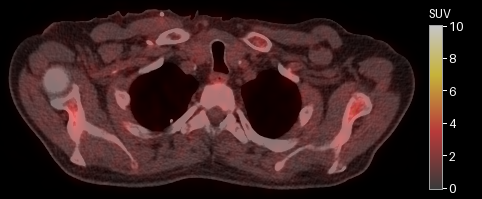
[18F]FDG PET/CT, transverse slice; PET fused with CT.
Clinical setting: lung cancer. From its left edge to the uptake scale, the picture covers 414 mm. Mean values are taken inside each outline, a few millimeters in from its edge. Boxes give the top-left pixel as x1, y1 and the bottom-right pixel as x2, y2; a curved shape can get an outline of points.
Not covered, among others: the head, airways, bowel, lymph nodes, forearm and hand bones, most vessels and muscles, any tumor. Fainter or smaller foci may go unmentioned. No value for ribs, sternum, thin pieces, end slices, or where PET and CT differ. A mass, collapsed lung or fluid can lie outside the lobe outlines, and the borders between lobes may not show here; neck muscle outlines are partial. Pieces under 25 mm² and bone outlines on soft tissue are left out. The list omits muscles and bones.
The slice passes through the thoracic inlet.
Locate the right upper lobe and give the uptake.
At x1=131 y1=66 x2=194 y2=128; SUVmean 0.5.
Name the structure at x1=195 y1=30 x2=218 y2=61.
Right thyroid lobe, SUVmean 1.6.
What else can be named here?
Left thyroid lobe: x1=219 y1=32 x2=244 y2=67; SUVmean 1.4
Left upper lobe: x1=243 y1=72 x2=299 y2=137; SUVmean 0.5